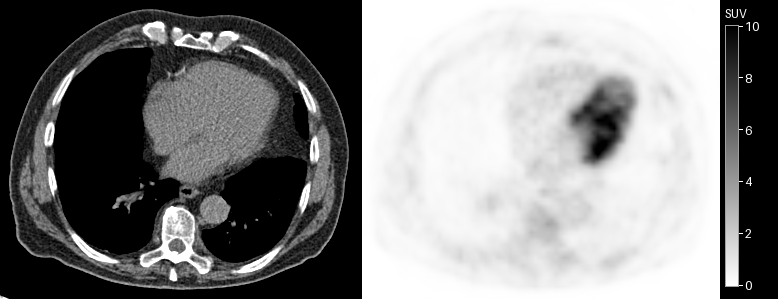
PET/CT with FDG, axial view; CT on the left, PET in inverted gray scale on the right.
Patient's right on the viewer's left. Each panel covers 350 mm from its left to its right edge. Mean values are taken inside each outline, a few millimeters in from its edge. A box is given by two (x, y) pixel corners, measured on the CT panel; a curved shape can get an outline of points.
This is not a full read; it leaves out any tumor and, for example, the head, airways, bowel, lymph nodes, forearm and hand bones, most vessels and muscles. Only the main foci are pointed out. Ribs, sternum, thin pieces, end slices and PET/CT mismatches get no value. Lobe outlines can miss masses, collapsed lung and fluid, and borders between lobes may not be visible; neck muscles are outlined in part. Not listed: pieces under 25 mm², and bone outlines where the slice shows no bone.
Thoracic level.
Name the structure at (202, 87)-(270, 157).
Left ventricle, SUVmean 7.1.
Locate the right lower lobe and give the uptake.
At (56, 147)-(178, 254); SUVmean 0.5.
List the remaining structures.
Left ribs: (299, 82)-(315, 112) and (310, 138)-(318, 161) and (299, 184)-(309, 214) and (233, 249)-(278, 272) and (205, 258)-(211, 266)
Left deep back muscles: (179, 264)-(215, 280); SUVmean 0.9
Aorta: (199, 195)-(229, 225); SUVmean 1.5
Myocardium: outline (251, 78) (264, 79) (274, 87) (278, 108) (257, 152) (247, 160) (230, 165) (225, 159) (247, 145) (270, 109) (270, 92) (263, 86) (251, 86) (235, 98) (223, 117) (204, 131) (199, 131) (199, 122) (227, 90); SUVmean 5.7
Left lower lobe: (202, 156)-(306, 262); SUVmean 0.6
Left upper lobe: (291, 93)-(307, 155)
Right ribs: (53, 72)-(72, 106) and (45, 122)-(53, 146) and (48, 169)-(56, 195) and outline (73, 235) (78, 236) (94, 252) (117, 259) (118, 262) (105, 262) (91, 257) (77, 245)
Sternum: (173, 33)-(210, 49)
Right middle lobe: (54, 49)-(150, 163); SUVmean 0.3
Right deep back muscles: (133, 263)-(169, 277); SUVmean 1.1
Left atrium: (165, 136)-(226, 180); SUVmean 1.6
Right ventricle: (173, 61)-(253, 123); SUVmean 1.6
Right atrium: (142, 84)-(197, 154); SUVmean 1.1
Vertebrae (parts of two levels): (141, 207)-(209, 272) and (170, 269)-(175, 280); SUVmean 2.2